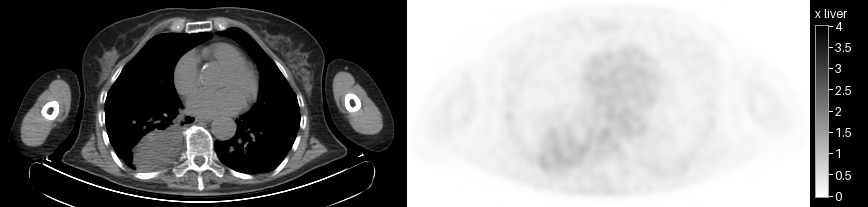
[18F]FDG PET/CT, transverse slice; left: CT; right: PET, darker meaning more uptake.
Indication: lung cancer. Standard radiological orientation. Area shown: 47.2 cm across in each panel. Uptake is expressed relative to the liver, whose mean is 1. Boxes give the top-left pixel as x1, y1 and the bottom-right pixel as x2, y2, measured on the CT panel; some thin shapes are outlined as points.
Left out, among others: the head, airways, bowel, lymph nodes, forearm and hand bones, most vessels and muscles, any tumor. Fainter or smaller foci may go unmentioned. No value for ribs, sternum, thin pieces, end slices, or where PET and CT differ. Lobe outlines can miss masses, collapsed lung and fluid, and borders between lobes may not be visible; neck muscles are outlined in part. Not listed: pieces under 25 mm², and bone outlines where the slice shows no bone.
The slice passes through the chest.
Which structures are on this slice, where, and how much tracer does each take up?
Structures:
Lower lobe of the left lung: x1=215 y1=114 x2=297 y2=173; about 0.4 x liver
Lower lobe of the right lung: x1=105 y1=100 x2=192 y2=170; about 0.6 x liver
Middle lobe of the right lung: x1=105 y1=33 x2=210 y2=111; about 0.2 x liver
Upper lobe of the left lung: outline 231,28 241,29 248,34 280,70 295,94 299,107 299,125 280,120 261,120 247,113 258,102 261,75 254,57 235,38 219,33; about 0.2 x liver
Heart muscle: x1=224 y1=65 x2=258 y2=106
Left atrium: x1=187 y1=88 x2=240 y2=115; about 0.8 x liver
Right atrium: x1=172 y1=53 x2=199 y2=95; about 0.7 x liver
Left ventricle: x1=218 y1=73 x2=245 y2=100
Right ventricle: x1=196 y1=43 x2=244 y2=68; about 0.6 x liver
Aorta: x1=211 y1=117 x2=236 y2=141 and x1=201 y1=70 x2=213 y2=83; about 0.8 x liver
Left paraspinal muscles: x1=204 y1=173 x2=233 y2=185
Right paraspinal muscles: x1=165 y1=172 x2=196 y2=186
Left humerus: x1=345 y1=93 x2=359 y2=111; about 0.1 x liver
Right humerus: x1=42 y1=101 x2=58 y2=119; about 0.2 x liver
Sternum: x1=184 y1=21 x2=213 y2=32
Vertebrae (parts of two levels): x1=174 y1=128 x2=223 y2=176 and x1=199 y1=177 x2=202 y2=189; about 0.8 x liver
Right ribs: x1=111 y1=69 x2=120 y2=82 and x1=100 y1=92 x2=105 y2=103 and x1=99 y1=112 x2=104 y2=125 and x1=103 y1=132 x2=108 y2=145 and x1=112 y1=153 x2=122 y2=168 and x1=136 y1=173 x2=158 y2=178
Left ribs: x1=276 y1=63 x2=287 y2=77 and x1=297 y1=95 x2=303 y2=106 and x1=300 y1=117 x2=305 y2=128 and x1=292 y1=137 x2=299 y2=150 and x1=274 y1=159 x2=287 y2=174 and x1=230 y1=170 x2=250 y2=178